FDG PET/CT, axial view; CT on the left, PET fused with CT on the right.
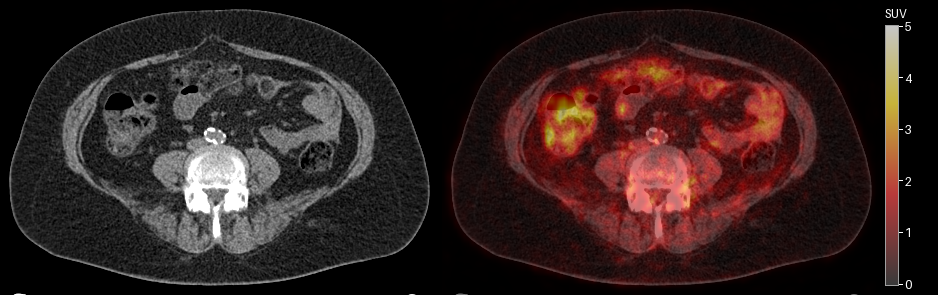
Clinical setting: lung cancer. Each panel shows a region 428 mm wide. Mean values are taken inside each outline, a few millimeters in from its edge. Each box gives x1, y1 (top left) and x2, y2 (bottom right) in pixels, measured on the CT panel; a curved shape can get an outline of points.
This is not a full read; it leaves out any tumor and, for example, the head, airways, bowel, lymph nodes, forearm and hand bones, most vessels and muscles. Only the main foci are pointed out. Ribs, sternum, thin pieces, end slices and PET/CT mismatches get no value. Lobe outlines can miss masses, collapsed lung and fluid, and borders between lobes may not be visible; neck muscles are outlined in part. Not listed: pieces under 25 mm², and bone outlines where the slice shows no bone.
The slice passes through the abdomen.
| Structure | Location | Uptake |
|---|---|---|
| left common iliac artery | x1=217 y1=133 x2=225 y2=142 | - |
| right common iliac artery | x1=203 y1=128 x2=216 y2=141 | - |
| left deep back muscles | x1=225 y1=203 x2=289 y2=252 | SUVmean 1.0 |
| right deep back muscles | x1=143 y1=206 x2=210 y2=250 | SUVmean 1.0 |
| left psoas | x1=248 y1=149 x2=278 y2=184 | SUVmean 1.4 |
| right psoas | x1=156 y1=151 x2=184 y2=184 | SUVmean 1.3 |
| vertebrae (parts of two levels) | x1=173 y1=156 x2=249 y2=208 and x1=193 y1=200 x2=209 y2=212 and x1=225 y1=200 x2=238 y2=210 and x1=213 y1=205 x2=219 y2=236 | SUVmean 1.7 |
Further areas of uptake in the abdomen or pelvis: x1=117 y1=109 x2=123 y2=119; peak SUV 4.3 in this picture.